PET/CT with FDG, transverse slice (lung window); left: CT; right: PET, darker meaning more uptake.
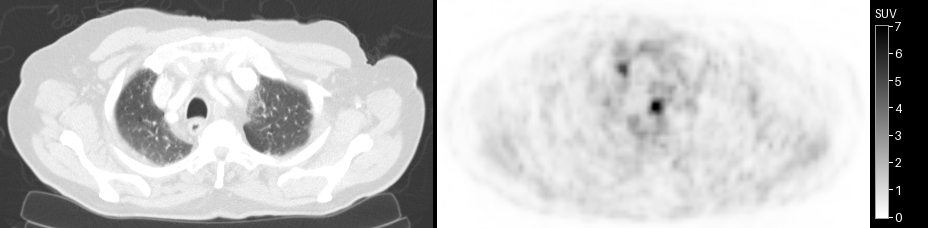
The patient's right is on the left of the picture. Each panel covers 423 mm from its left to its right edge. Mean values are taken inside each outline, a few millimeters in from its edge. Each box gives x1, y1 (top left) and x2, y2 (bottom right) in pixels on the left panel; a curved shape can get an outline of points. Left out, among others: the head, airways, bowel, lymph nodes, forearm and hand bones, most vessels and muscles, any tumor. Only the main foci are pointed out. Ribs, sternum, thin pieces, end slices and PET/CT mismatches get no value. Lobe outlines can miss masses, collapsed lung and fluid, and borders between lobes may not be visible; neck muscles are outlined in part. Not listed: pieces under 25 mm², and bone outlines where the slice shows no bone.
Level of the thoracic inlet.
Upper lobe of the left lung, x1=243 y1=74 x2=311 y2=155, mean SUV 0.7. The upper lobe of the right lung is at x1=115 y1=68 x2=191 y2=166, mean SUV 0.8. The left paraspinal muscles are at x1=226 y1=165 x2=256 y2=186, mean SUV 0.8. Right paraspinal muscles x1=183 y1=165 x2=214 y2=186: mean SUV 0.9. The left clavicle is at x1=226 y1=53 x2=244 y2=73. Right clavicle at x1=178 y1=62 x2=185 y2=70. Left scapula, outline 360,134 367,135 372,144 352,157 347,170 331,190 330,199 318,199 327,183 321,175 289,176 280,183 280,179 293,169 313,170 337,162 350,142, mean SUV 1.1. The right scapula is at outline 65,131 80,138 86,157 96,167 117,175 134,174 145,182 148,193 130,181 114,178 111,185 117,200 101,197 98,183 77,153 60,140, mean SUV 1.2. The sternum is at x1=174 y1=37 x2=239 y2=60. Vertebrae (parts of two levels): x1=203 y1=120 x2=234 y2=143 and outline 232,136 234,149 251,157 256,166 249,169 239,161 226,160 231,150 225,144 217,144 211,148 214,158 189,172 189,165 205,152 208,145 227,142 and x1=215 y1=164 x2=222 y2=187. Right ribs: x1=143 y1=47 x2=162 y2=72 and outline 121,73 123,73 122,83 114,99 111,115 108,119 104,104 115,80 and outline 200,141 203,145 201,152 184,169 157,176 129,166 115,150 146,167 164,168 188,157 198,148. Left ribs at x1=251 y1=42 x2=284 y2=81 and x1=309 y1=84 x2=319 y2=112 and outline 326,130 322,143 310,155 285,166 258,163 240,149 237,141 239,136 247,147 270,156 280,164 296,157.
There is a focus of increased uptake in the lower neck or upper chest, near the midline, next to the spine (peak above the display maximum of SUV 7), at x1=212 y1=98 x2=227 y2=119. There is a focus of increased uptake in the lower neck or upper chest, right of the midline, next to the sternum (SUV up to 5.2 here), at x1=179 y1=61 x2=191 y2=77.